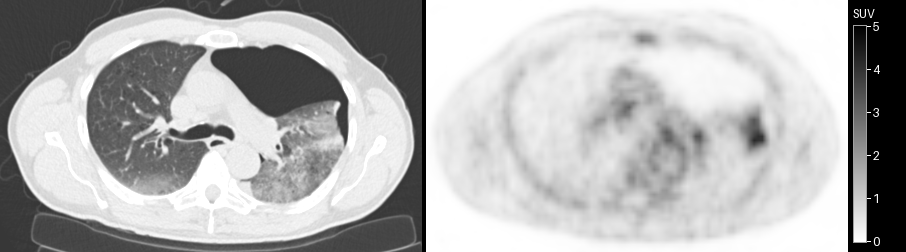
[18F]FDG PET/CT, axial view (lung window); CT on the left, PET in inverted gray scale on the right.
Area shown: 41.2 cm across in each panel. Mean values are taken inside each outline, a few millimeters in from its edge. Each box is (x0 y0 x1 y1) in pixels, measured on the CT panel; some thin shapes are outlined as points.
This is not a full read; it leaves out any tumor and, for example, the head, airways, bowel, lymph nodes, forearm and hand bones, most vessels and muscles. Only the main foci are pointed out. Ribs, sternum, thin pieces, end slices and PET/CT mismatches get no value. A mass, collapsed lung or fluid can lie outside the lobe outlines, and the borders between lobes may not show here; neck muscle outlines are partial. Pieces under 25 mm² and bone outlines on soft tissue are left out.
Thoracic level.
Anatomy and uptake:
- Right lower lobe: outline 200,141 205,143 208,151 185,185 166,194 135,191 171,178 189,160
- Left upper lobe: (210 44 348 135); SUVmean 0.2
- Right upper lobe: (87 41 205 189); SUVmean 0.5
- Aorta: (187 72 225 105) and (227 144 259 177); SUVmean 1.5
- Pulmonary artery: (229 95 269 149); SUVmean 1.6
- Left deep back muscles: (216 209 254 229); SUVmean 0.8
- Right deep back muscles: (167 207 205 226); SUVmean 0.8
- Left scapula: outline 379,136 385,138 383,148 368,158 360,179 333,203 333,199 342,189 358,179 363,170 365,158
- Right scapula: outline 50,132 59,135 67,150 74,173 93,186 106,206 100,206 93,190 72,174 65,152 60,147 48,143 45,135
- Sternum: (201 30 237 47)
- Vertebrae (parts of two levels): (206 152 228 177) and outline 203,160 206,161 206,172 202,175 209,173 218,180 225,180 226,176 226,192 248,207 248,212 236,211 226,205 209,208 200,203 175,208 178,201 198,191 198,169 and (209 212 212 231); SUVmean 1.4
- Right ribs: (110 41 138 59) and (81 76 92 99) and (78 118 88 148) and outline 101,170 121,186 144,197 163,197 170,193 173,196 193,178 196,185 194,190 173,203 165,197 146,199 143,203 127,202 107,186 99,174
- Left ribs: (295 46 325 65) and (343 81 354 103) and (347 120 356 151) and outline 333,173 336,173 336,179 322,199 303,211 286,212 319,189 and outline 232,180 240,191 262,203 252,209 234,196 229,190
There is a focus of increased uptake in the chest, left of the midline, next to the left upper lobe (peak SUV 4.2 in this picture), at (321 118 338 146).